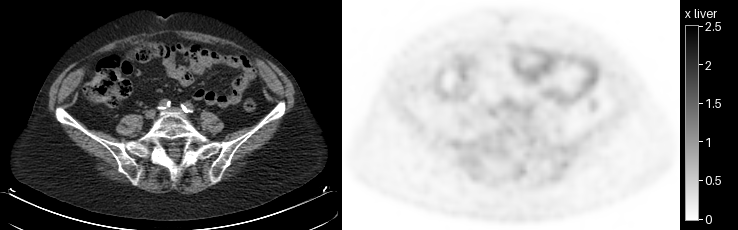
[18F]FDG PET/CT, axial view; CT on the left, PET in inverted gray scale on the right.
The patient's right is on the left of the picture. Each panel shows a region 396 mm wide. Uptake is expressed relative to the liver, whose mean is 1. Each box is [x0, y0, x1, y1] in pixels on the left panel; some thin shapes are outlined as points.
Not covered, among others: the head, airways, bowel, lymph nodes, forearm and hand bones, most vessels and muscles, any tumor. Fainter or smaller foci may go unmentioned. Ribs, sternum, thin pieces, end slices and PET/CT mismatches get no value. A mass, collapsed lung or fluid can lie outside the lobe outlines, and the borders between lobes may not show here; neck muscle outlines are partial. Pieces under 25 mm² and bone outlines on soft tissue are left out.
Lower abdomen, at the iliac crests.
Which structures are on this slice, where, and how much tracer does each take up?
Anatomy and uptake:
Left common iliac artery: [181, 102, 194, 112]
Right common iliac artery: [158, 99, 169, 109]
Left common iliac vein: [168, 107, 185, 117]
Right common iliac vein: [145, 109, 155, 119]
Left deep back muscles: [181, 167, 207, 192]; mean uptake 0.3 times the liver's
Right deep back muscles: [141, 164, 169, 191]; mean uptake 0.3 times the liver's
Left gluteus maximus: [231, 166, 240, 172]
Right gluteus maximus: [96, 165, 120, 180]
Left gluteus medius: outline 275,120 279,122 279,127 267,142 245,158 234,160 237,151 251,137; mean uptake 0.2 times the liver's
Right gluteus medius: outline 64,126 77,130 99,144 114,158 115,165 106,163 77,144 65,133; mean uptake 0.3 times the liver's
Left psoas: [199, 112, 221, 132]; mean uptake 0.3 times the liver's
Left iliacus: [226, 132, 239, 139]
Right psoas: [118, 115, 141, 134]; mean uptake 0.3 times the liver's
Right iliacus: [93, 132, 115, 140]
Left ilium: outline 280,103 284,104 283,113 238,146 219,180 213,183 209,172 221,153 222,144 252,130; mean uptake 0.5 times the liver's
Right ilium: outline 59,108 97,137 123,144 125,153 140,171 137,183 133,184 119,170 118,162 105,146 79,129 61,122 56,115; mean uptake 0.5 times the liver's
Sacrum: [185, 143, 220, 161] and [126, 142, 148, 156] and [168, 165, 177, 174] and [152, 150, 157, 156]
Vertebra: [140, 114, 205, 142] and [154, 149, 172, 166] and [182, 162, 191, 165]; mean uptake 0.5 times the liver's